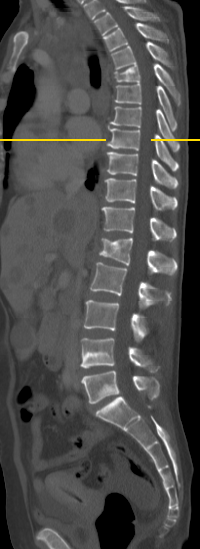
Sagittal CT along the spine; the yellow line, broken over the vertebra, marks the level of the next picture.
The line crosses the T9 vertebral body.
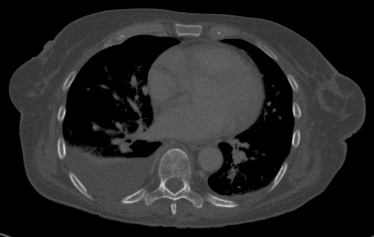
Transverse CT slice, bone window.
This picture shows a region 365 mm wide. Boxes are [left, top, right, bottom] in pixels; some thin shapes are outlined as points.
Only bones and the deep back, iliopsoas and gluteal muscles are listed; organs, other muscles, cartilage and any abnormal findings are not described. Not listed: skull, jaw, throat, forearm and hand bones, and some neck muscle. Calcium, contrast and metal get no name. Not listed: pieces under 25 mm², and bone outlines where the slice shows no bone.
The part of T8 is at [171, 203, 174, 212]. T9 vertebra: [145, 149, 202, 208]. The left 4th rib is at [259, 44, 277, 60]. Left 5th rib: [288, 75, 298, 92]. Left 6th rib at [293, 102, 300, 117]. Left 7th rib: [291, 130, 300, 148]. Left 8th rib: [267, 164, 286, 192]. Left 9th rib at [203, 193, 235, 206]. The right 4th rib is at [104, 34, 123, 48]. Right 5th rib: [62, 72, 75, 91]. The right 6th rib is at [57, 107, 64, 121]. Right 7th rib at [57, 138, 66, 158]. Right 8th rib: [70, 173, 93, 200]. The right 9th rib is at [124, 179, 155, 203]. Sternum: [175, 24, 202, 35]. Left deep back muscles at [177, 202, 220, 218]. The right deep back muscles are at [128, 201, 169, 215].